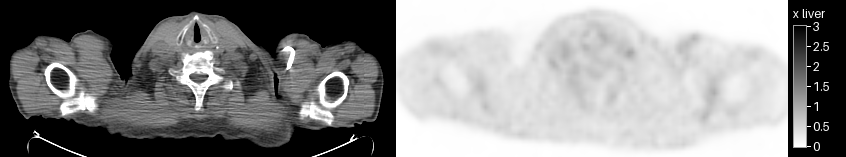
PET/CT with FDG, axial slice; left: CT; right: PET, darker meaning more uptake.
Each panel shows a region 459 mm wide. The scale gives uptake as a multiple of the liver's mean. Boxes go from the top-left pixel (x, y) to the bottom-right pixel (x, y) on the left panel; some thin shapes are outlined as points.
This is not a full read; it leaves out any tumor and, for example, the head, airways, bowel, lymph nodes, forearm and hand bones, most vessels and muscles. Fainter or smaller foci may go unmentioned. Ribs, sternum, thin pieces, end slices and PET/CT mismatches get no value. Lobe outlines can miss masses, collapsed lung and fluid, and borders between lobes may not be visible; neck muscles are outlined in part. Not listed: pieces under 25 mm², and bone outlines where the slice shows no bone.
The slice passes through the lower neck.
[{"structure": "left deep back muscles (part)", "location": "(206, 88) to (227, 112)", "uptake": "mean uptake 0.6 times the liver's"}, {"structure": "right deep back muscles (part)", "location": "(168, 86) to (190, 111)", "uptake": "mean uptake 0.6 times the liver's"}, {"structure": "left clavicle", "location": "(301, 104) to (308, 115)"}, {"structure": "right clavicle", "location": "(85, 95) to (95, 110)"}, {"structure": "left humerus", "location": "(317, 71) to (348, 109)", "uptake": "mean uptake 0.3 times the liver's"}, {"structure": "right humerus", "location": "(45, 63) to (77, 99)", "uptake": "mean uptake 0.2 times the liver's"}, {"structure": "left scapula", "location": "(309, 98) to (332, 122)", "uptake": "mean uptake 0.5 times the liver's"}, {"structure": "right scapula", "location": "(61, 87) to (85, 113)", "uptake": "mean uptake 0.5 times the liver's"}, {"structure": "vertebrae (parts of three levels)", "location": "(186, 52) to (210, 57) and outline (208, 56) (211, 57) (212, 66) (222, 69) (223, 72) (212, 70) (220, 79) (207, 87) (201, 106) (196, 109) (196, 98) (192, 89) (177, 80) (169, 70) (181, 70) (186, 58) and (223, 80) to (231, 89)", "uptake": "mean uptake 0.6 times the liver's"}]